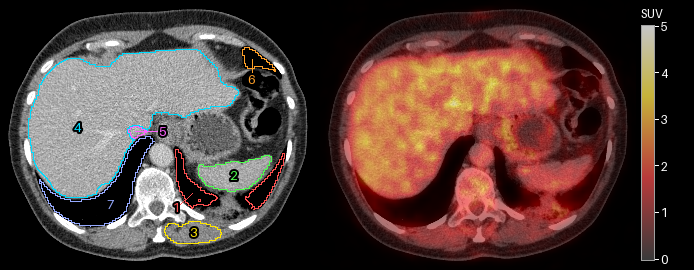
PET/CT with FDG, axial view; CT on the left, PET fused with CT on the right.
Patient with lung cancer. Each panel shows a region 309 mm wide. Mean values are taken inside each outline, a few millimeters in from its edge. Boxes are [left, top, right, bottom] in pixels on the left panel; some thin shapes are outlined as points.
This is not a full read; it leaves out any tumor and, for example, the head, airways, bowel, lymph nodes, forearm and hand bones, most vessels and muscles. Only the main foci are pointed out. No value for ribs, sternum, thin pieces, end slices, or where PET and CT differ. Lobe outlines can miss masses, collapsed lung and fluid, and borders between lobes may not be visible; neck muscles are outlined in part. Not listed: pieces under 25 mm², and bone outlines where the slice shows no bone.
Level of the lung bases and upper abdomen.
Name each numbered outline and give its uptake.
1: left lower lobe, SUVmean 0.5
2: spleen, SUVmean 1.6
3: left deep back muscles, SUVmean 1.0
4: liver, SUVmean 2.5
5: inferior vena cava
6: left upper lobe
7: right lower lobe, SUVmean 0.4
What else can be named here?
Stomach: [175, 107, 241, 165]; SUVmean 1.5
Aorta: [148, 142, 174, 166]; SUVmean 1.6
Right deep back muscles: [96, 224, 154, 246]; SUVmean 1.4
Vertebrae (parts of two levels): [128, 169, 184, 226] and [153, 229, 163, 242]; SUVmean 2.1
Right ribs: [41, 61, 52, 71] and [27, 92, 33, 103] and [24, 139, 30, 163] and [54, 213, 83, 232] and [107, 216, 126, 228]
Left ribs: [275, 62, 283, 72] and [287, 96, 294, 108] and [287, 141, 291, 160] and [177, 199, 203, 218] and [230, 215, 255, 229]